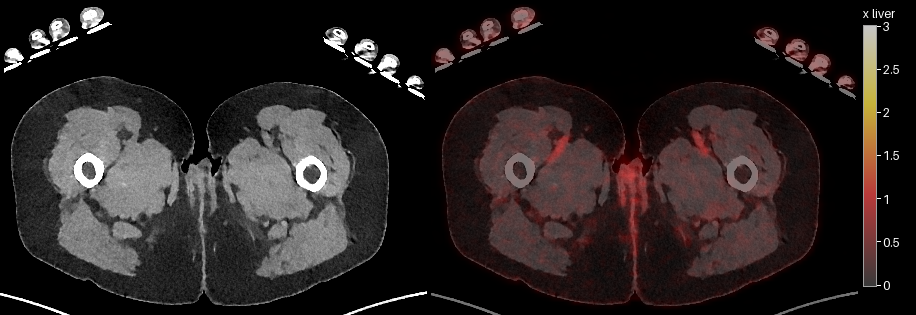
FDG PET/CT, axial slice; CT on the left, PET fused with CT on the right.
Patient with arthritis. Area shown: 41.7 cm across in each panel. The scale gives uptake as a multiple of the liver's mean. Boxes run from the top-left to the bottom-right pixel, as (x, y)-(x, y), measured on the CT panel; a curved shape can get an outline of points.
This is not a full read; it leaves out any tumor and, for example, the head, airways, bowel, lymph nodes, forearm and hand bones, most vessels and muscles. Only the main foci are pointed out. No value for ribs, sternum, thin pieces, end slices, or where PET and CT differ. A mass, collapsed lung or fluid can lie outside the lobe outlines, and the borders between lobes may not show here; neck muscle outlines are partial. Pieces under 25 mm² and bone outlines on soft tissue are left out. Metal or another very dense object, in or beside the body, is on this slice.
Upper thighs.
Outlined structures:
Left gluteus maximus: (263, 209)-(342, 274); mean uptake 0.2 times the liver's
Right gluteus maximus: (63, 208)-(134, 270); mean uptake 0.2 times the liver's
Left femur: (296, 154)-(328, 190); mean uptake 0.2 times the liver's
Right femur: (74, 151)-(103, 187); mean uptake 0.1 times the liver's